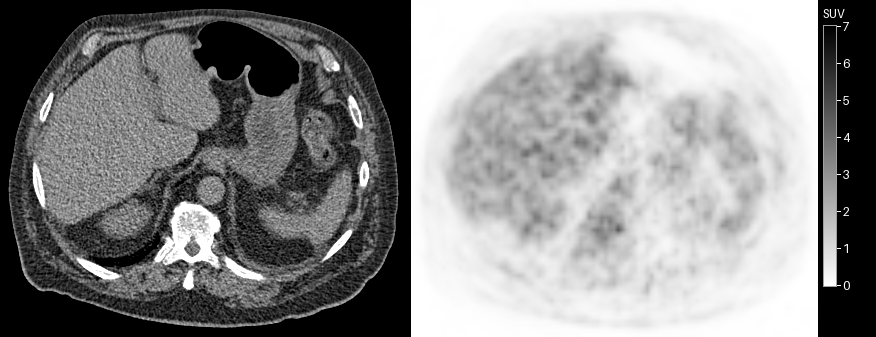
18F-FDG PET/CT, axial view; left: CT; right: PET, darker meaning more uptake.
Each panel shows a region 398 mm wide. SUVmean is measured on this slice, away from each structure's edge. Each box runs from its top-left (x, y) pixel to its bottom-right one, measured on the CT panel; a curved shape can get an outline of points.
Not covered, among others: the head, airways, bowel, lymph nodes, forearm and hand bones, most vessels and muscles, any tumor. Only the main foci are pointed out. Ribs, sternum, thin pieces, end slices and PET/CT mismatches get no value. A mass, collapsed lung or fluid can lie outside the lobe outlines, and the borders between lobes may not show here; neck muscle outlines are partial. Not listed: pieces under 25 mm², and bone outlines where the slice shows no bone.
The slice passes through the abdomen.
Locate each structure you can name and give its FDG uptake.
| Structure | Location | Uptake |
|---|---|---|
| right adrenal | (140, 172) to (161, 191) | - |
| right kidney | (100, 201) to (151, 239) | mean SUV 2.5, similar to the liver |
| liver | (40, 33) to (219, 223) | mean SUV 2.3 |
| lower lobe of the right lung | (126, 255) to (142, 263) | - |
| spleen | (260, 173) to (350, 243) | mean SUV 1.8, below the liver |
| stomach with its contents | (191, 19) to (302, 185) | mean SUV 0.9, well below the liver |
| aorta | (197, 176) to (224, 203) | mean SUV 2.3, similar to the liver |
| IVC | (152, 149) to (181, 168) | mean SUV 2.2, similar to the liver |
| left paraspinal muscles | (196, 266) to (258, 300) | mean SUV 1.0 |
| right paraspinal muscles | (123, 264) to (184, 294) | mean SUV 0.9 |
| vertebrae (parts of two levels) | (163, 204) to (218, 266) and (183, 272) to (193, 288) | mean SUV 2.6 |
| right ribs | (40, 92) to (53, 120) and (32, 163) to (42, 205) and (154, 239) to (172, 261) and (77, 257) to (118, 277) | - |
| left ribs | (348, 99) to (361, 126) and (360, 161) to (368, 185) and (325, 229) to (352, 259) and (225, 258) to (264, 279) | - |